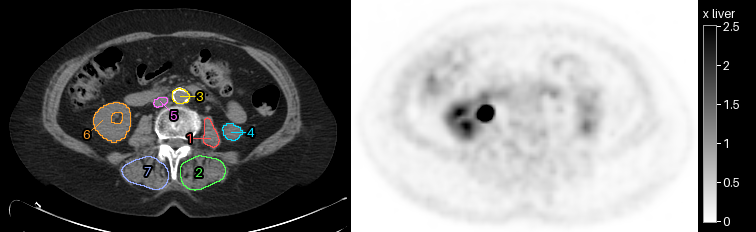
[18F]FDG PET/CT, transverse slice; CT on the left, PET in inverted gray scale on the right.
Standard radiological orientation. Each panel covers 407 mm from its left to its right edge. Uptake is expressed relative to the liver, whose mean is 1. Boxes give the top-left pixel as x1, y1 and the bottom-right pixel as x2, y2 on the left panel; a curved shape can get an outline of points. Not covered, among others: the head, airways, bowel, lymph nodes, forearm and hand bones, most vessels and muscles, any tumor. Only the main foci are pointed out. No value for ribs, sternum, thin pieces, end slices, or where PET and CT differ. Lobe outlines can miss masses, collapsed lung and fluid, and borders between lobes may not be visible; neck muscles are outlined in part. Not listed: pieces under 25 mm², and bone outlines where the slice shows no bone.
Abdominal level.
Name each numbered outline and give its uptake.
1: left psoas muscle, about 0.3 x liver
2: left paraspinal muscles, about 0.3 x liver
3: aorta, about 0.6 x liver
4: left kidney
5: IVC
6: right kidney, about 1.6 x liver
7: right paraspinal muscles, about 0.3 x liver
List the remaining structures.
Right psoas muscle: x1=129 y1=116 x2=151 y2=147; about 0.5 x liver
Vertebrae (parts of two levels): x1=155 y1=107 x2=197 y2=138 and x1=157 y1=145 x2=164 y2=160 and x1=163 y1=146 x2=186 y2=178 and x1=185 y1=147 x2=189 y2=151; about 0.5 x liver
Increased uptake in or close to the right kidney lies at x1=103 y1=108 x2=113 y2=116, x1=110 y1=122 x2=119 y2=130 and x1=125 y1=105 x2=142 y2=121; highest among them: peak above the display maximum of 2.5 x liver.